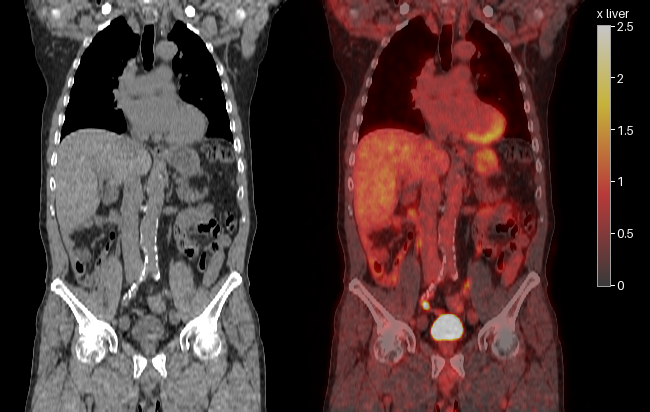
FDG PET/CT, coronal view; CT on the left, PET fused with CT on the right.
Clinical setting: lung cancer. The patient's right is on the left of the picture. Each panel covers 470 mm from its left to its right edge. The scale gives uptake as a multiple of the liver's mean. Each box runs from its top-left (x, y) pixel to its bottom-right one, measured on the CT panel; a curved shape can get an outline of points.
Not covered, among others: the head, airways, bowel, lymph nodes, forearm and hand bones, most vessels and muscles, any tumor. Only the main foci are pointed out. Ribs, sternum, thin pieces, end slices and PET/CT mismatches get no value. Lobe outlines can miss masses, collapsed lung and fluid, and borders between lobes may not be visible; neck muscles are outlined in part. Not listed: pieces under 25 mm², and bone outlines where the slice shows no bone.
The plane lies in the middle of the trunk.
On this slice:
Urinary bladder: (133, 318) to (162, 342); peak above 2.5 times the liver's mean, the top of the scale
Liver: (55, 128) to (151, 230); mean uptake on this slice 1.1 times the whole liver's mean
Left lower lobe: (227, 134) to (229, 139)
Right lower lobe: (61, 112) to (126, 136); mean uptake 0.3 times the liver's
Right middle lobe: (67, 94) to (120, 114); mean uptake 0.2 times the liver's
Left upper lobe: (168, 22) to (231, 139); mean uptake 0.2 times the liver's
Right upper lobe: (70, 16) to (139, 102); mean uptake 0.2 times the liver's
Pancreas: (178, 181) to (207, 202); mean uptake 0.6 times the liver's
Stomach: (163, 147) to (199, 177); mean uptake 1.0 times the liver's
Left thyroid lobe: (155, 12) to (157, 21)
Myocardium: outline (180, 106) (194, 106) (195, 109) (202, 112) (206, 122) (206, 130) (200, 139) (194, 140) (194, 143) (186, 143) (185, 146) (174, 146) (173, 143) (167, 143) (166, 134) (169, 137) (190, 137) (191, 134) (195, 133) (199, 124) (191, 111) (180, 111); mean uptake 1.3 times the liver's
Left atrium: (128, 97) to (177, 130); mean uptake 0.7 times the liver's
Right atrium: (134, 128) to (137, 130)
Left ventricle: (166, 109) to (198, 136); mean uptake 0.8 times the liver's
Aorta: (140, 172) to (164, 267) and (157, 41) to (176, 58); mean uptake 0.7 times the liver's
Left common iliac artery: (150, 265) to (159, 280)
Left iliac artery: (166, 290) to (170, 296)
Right iliac artery: outline (142, 268) (149, 268) (149, 274) (140, 281) (136, 287) (134, 296) (131, 296) (128, 302) (122, 302) (125, 293) (136, 283) and (113, 321) to (116, 324)
Left iliac vein: (169, 309) to (179, 324)
Right common iliac vein: (126, 272) to (137, 283)
Right iliac vein: (119, 318) to (128, 330)
Inferior vena cava: (121, 172) to (141, 267) and (130, 131) to (148, 155); mean uptake 0.7 times the liver's
Portal and splenic vein: (175, 178) to (183, 183)
Pulmonary artery: (127, 69) to (171, 96); mean uptake 0.7 times the liver's
Left gluteus medius: (234, 293) to (251, 336); mean uptake 0.3 times the liver's
Right gluteus medius: (43, 303) to (58, 336); mean uptake 0.3 times the liver's
Left gluteus minimus: (222, 293) to (237, 342); mean uptake 0.3 times the liver's
Right gluteus minimus: (56, 297) to (72, 336); mean uptake 0.4 times the liver's
Left iliopsoas: (170, 265) to (224, 320) and (210, 350) to (227, 383); mean uptake 0.2 times the liver's
Right iliopsoas: (70, 256) to (120, 320) and (72, 365) to (88, 386); mean uptake 0.4 times the liver's
Left ilium and acetabulum: outline (232, 272) (237, 272) (240, 283) (237, 286) (233, 286) (227, 293) (226, 299) (217, 315) (216, 330) (202, 330) (199, 336) (190, 336) (187, 340) (189, 343) (187, 349) (181, 349) (180, 334) (188, 324) (188, 321) (193, 321) (194, 318) (198, 318) (199, 315) (203, 314) (207, 306) (221, 292); mean uptake 0.3 times the liver's
Left pubic bone: (152, 353) to (165, 377); mean uptake 0.3 times the liver's
Right ilium and acetabulum: outline (54, 281) (61, 281) (77, 302) (81, 303) (88, 312) (91, 312) (97, 321) (105, 321) (105, 324) (112, 328) (113, 333) (116, 334) (116, 352) (110, 352) (109, 343) (104, 342) (103, 339) (93, 339) (92, 336) (84, 336) (83, 333) (80, 333) (73, 309) (70, 308) (62, 296) (59, 296) (58, 292) (54, 292) (51, 289) (51, 284); mean uptake 0.4 times the liver's
Right pubic bone: (133, 356) to (146, 377); mean uptake 0.4 times the liver's
Left clavicle: (186, 6) to (193, 18)
Right clavicle: (103, 3) to (110, 11)
Left femur: (194, 331) to (220, 358); mean uptake 0.1 times the liver's
Right femur: (76, 334) to (105, 361); mean uptake 0.3 times the liver's
Left humerus: (235, 12) to (244, 18)
Right humerus: (52, 12) to (58, 18)
Right ribs: (98, 22) to (109, 30) and (84, 37) to (91, 46) and (73, 59) to (79, 68) and (68, 78) to (73, 86) and (64, 97) to (68, 105) and (59, 115) to (64, 124) and (55, 131) to (59, 143) and (51, 153) to (55, 164) and (50, 178) to (54, 189)
Left ribs: (187, 25) to (198, 33) and (206, 44) to (212, 52) and (217, 66) to (222, 74) and (221, 84) to (226, 90) and (226, 103) to (231, 111) and (229, 122) to (234, 130) and (234, 140) to (239, 152) and (238, 159) to (242, 171) and (238, 187) to (242, 196)
There is increased uptake outside the named organs at (125, 303) to (130, 308) (peak above 2.5 times the liver's mean, the top of the scale).